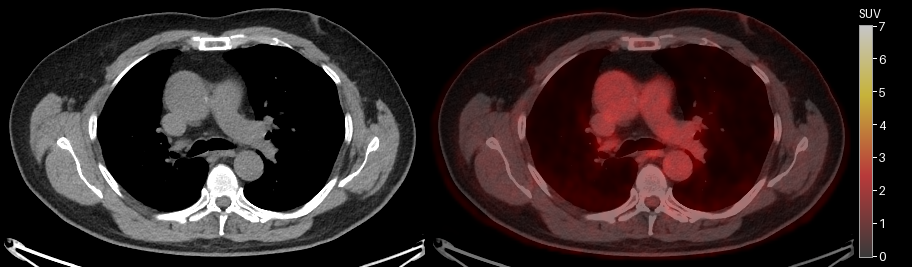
FDG PET/CT, transverse slice; left: CT; right: fused PET/CT.
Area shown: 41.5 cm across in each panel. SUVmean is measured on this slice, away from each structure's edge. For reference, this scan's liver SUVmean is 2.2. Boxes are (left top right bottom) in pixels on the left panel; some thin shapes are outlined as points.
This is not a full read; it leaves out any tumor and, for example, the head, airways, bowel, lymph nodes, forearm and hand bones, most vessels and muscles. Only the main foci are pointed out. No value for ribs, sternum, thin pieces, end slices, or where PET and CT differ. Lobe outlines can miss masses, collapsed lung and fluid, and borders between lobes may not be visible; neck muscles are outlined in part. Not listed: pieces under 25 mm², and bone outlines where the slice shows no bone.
The slice passes through the chest.
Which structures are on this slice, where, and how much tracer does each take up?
Left lower lobe, (244 152 330 210), SUVmean about 0.8, well below the liver. The right lower lobe is at (184 162 208 205). Left upper lobe, (226 45 345 171), SUVmean about 0.6, well below the liver. The right upper lobe is at (97 49 203 210), SUVmean about 0.7, well below the liver. Aorta, (166 74 206 117) and (234 151 263 181), SUVmean about 2.0, similar to the liver. The pulmonary artery is at (212 84 270 151), SUVmean about 2.0, similar to the liver. Left deep back muscles, (226 216 261 237), SUVmean about 0.7. Right deep back muscles (183 215 217 235): SUVmean about 0.7. Left scapula: (339 138 378 185). Right scapula at outline 60,138 65,138 69,142 79,163 82,175 101,193 100,197 80,177 72,154 58,144 57,141. The sternum is at (199 37 230 50). Vertebrae (parts of two levels): (208 166 236 188) and (223 191 257 221) and (208 192 221 210) and (192 214 202 219) and (220 215 226 232). Right ribs: (111 60 138 89) and (89 116 96 140) and (100 166 121 196) and outline 203,189 208,194 206,203 187,216 183,222 155,217 191,207 200,199. The left ribs are at (272 39 291 48) and (324 66 339 83) and (345 116 351 143) and outline 332,181 316,206 297,217 261,220 237,200 241,189 243,196 260,209 292,213.